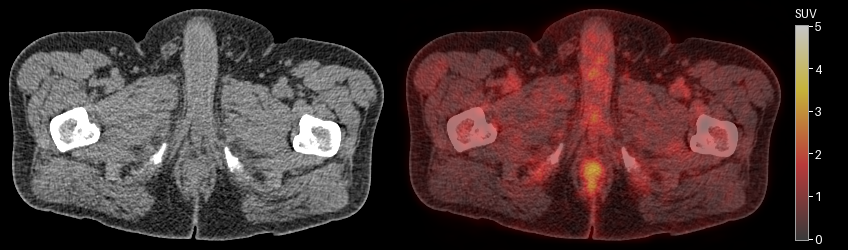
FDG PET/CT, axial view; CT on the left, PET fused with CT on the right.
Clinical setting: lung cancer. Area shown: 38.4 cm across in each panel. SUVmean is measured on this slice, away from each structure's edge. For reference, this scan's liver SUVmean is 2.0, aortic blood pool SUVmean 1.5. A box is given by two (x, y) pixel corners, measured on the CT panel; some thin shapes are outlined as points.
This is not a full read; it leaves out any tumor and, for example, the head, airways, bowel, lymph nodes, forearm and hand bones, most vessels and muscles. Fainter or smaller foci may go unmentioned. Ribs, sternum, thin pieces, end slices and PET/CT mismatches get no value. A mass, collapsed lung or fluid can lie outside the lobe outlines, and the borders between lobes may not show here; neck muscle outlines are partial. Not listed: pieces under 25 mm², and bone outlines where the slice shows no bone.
Pelvis.
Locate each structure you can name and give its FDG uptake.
| Structure | Location | Uptake |
|---|---|---|
| left gluteus maximus | (244, 167)-(346, 221) | mean SUV 0.6 |
| right gluteus maximus | (38, 160)-(151, 215) | mean SUV 0.6 |
| left iliopsoas muscle | (293, 102)-(308, 116) | - |
| left ischium | (224, 147)-(238, 169) | - |
| right ischium | (152, 143)-(165, 163) | - |
| left femur | (293, 114)-(340, 156) | mean SUV 1.0 |
| right femur | (50, 107)-(99, 151) | mean SUV 1.1 |